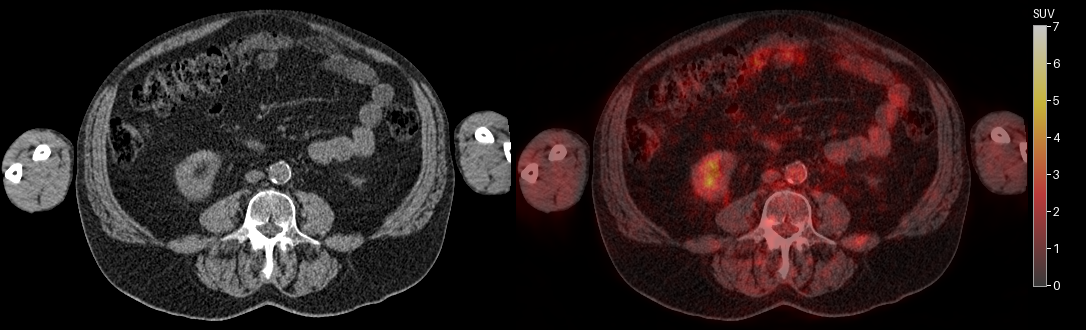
[18F]FDG PET/CT, transverse slice; CT on the left, PET fused with CT on the right.
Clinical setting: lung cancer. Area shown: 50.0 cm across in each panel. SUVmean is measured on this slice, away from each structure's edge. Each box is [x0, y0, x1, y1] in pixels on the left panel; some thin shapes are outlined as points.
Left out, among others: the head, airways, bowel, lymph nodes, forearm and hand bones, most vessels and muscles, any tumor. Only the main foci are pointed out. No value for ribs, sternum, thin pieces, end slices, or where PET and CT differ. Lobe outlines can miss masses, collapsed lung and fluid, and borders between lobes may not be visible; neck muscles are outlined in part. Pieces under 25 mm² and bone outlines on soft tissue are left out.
The slice passes through the abdomen.
Structures:
Left kidney: [352, 180, 359, 184]
Right kidney: [175, 151, 219, 199]; SUVmean 2.5
Aorta: [268, 162, 290, 182]; SUVmean 2.3
Inferior vena cava: [246, 169, 263, 182]
Left deep back muscles: [277, 248, 334, 293]; SUVmean 0.8
Right deep back muscles: [198, 246, 262, 293]; SUVmean 1.1
Left psoas: [300, 194, 331, 233]; SUVmean 1.1
Right psoas: [201, 194, 239, 231]; SUVmean 0.8
Vertebrae (parts of two levels): outline 264,191 285,194 293,203 297,230 317,242 300,241 291,245 278,239 271,249 270,273 264,272 268,262 266,246 260,239 252,241 248,236 240,242 237,238 224,238 243,227 249,202 258,192 and [254, 240, 262, 248]; SUVmean 1.4